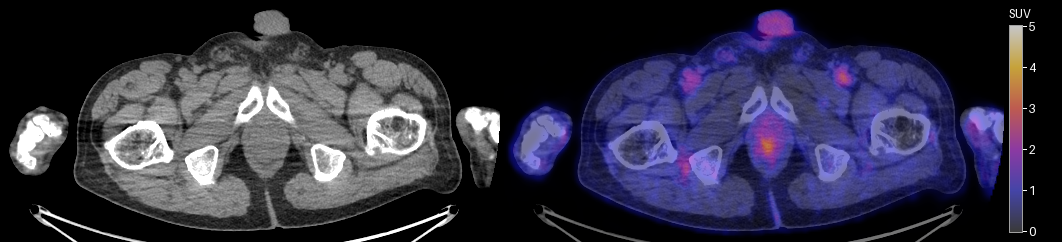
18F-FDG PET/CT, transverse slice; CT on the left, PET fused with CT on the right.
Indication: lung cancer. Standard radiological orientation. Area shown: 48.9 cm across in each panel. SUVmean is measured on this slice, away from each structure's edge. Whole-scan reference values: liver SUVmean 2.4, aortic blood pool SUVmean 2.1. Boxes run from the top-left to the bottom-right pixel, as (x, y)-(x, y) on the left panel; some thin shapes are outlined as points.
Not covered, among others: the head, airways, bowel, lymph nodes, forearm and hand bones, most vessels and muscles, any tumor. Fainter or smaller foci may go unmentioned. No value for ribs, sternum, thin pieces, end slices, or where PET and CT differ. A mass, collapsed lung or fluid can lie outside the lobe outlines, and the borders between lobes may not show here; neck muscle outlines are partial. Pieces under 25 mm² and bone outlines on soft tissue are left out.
The slice passes through the pelvis.
[{"structure": "left gluteus maximus", "location": "(287, 152)-(433, 207)", "uptake": "SUVmean 0.7"}, {"structure": "right gluteus maximus", "location": "(114, 173)-(247, 215)", "uptake": "SUVmean 0.7"}, {"structure": "left iliopsoas", "location": "(353, 85)-(379, 111)", "uptake": "SUVmean 0.8"}, {"structure": "right iliopsoas", "location": "(151, 96)-(173, 121)", "uptake": "SUVmean 0.8"}, {"structure": "left ischium", "location": "(311, 144)-(344, 181)", "uptake": "SUVmean 0.9"}, {"structure": "left pubic bone", "location": "(266, 85)-(293, 125)", "uptake": "SUVmean 0.8"}, {"structure": "right ischium", "location": "(185, 146)-(217, 184)", "uptake": "SUVmean 1.0"}, {"structure": "right pubic bone", "location": "(235, 86)-(262, 123)", "uptake": "SUVmean 0.7"}, {"structure": "left femur", "location": "(366, 107)-(426, 154)", "uptake": "SUVmean 0.5"}, {"structure": "right femur", "location": "(106, 121)-(172, 169)", "uptake": "SUVmean 0.6"}]